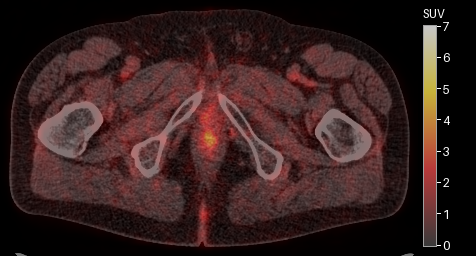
FDG PET/CT, axial slice; fused image.
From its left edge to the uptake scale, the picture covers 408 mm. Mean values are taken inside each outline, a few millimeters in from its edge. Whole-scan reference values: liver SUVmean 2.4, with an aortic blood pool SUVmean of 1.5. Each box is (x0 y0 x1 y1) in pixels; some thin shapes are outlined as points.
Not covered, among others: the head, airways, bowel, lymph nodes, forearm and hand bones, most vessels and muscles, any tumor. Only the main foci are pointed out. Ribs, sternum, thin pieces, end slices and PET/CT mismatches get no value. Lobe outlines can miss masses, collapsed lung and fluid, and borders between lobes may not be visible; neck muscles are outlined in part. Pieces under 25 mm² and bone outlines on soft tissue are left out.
Pelvis.
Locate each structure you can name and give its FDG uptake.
| Structure | Location | Uptake |
|---|---|---|
| left gluteus maximus | (230 164 381 223) | mean SUV 0.6 |
| right gluteus maximus | (36 153 181 218) | mean SUV 0.6 |
| left iliopsoas muscle | (311 92 332 112) | mean SUV 0.8 |
| right iliopsoas muscle | (86 78 110 101) | mean SUV 0.8 |
| left ischium and pubis | outline 217,90 235,104 253,134 282,156 276,177 268,180 257,172 253,152 220,106 | mean SUV 0.6 |
| right ischiopubic ramus and ischium | outline 199,90 198,105 167,136 159,156 158,171 150,177 143,175 131,150 139,142 159,135 182,102 | mean SUV 0.7 |
| left femur | (315 109 371 163) | mean SUV 0.4 |
| right femur | (38 101 102 157) | mean SUV 0.4 |